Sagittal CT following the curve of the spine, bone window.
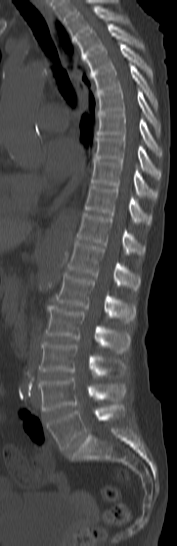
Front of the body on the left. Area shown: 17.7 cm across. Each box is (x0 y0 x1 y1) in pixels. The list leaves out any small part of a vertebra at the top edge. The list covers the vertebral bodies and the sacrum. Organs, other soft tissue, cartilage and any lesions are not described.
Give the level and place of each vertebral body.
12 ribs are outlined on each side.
Levels are numbered from the top of the neck down, with 7 cervical, then 12 thoracic (whether or not they carry ribs), then lumbar. Counted this way, this spine has six lumbar vertebrae, the last being L6. Such a spine can be numbered in other ways too.
The vertebral bodies shown are:
T2: (55 1 72 19) (only partly shown)
T3: (66 16 85 34)
T4: (77 33 100 53)
T5: (87 51 110 73)
T6: (95 71 117 91)
T7: (99 91 124 112)
T8: (99 115 125 134)
T9: (96 139 124 159)
T10: (93 162 121 185)
T11: (86 189 114 212)
T12: (79 216 110 242)
L1: (69 243 103 272)
L2: (59 276 93 305)
L3: (48 308 83 335)
L4: (40 345 75 371)
L5: (40 381 75 410)
L6: (49 412 83 446)
Sacrum and coccyx: (70 426 156 536)